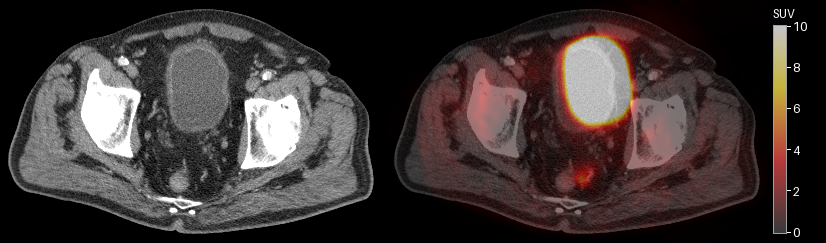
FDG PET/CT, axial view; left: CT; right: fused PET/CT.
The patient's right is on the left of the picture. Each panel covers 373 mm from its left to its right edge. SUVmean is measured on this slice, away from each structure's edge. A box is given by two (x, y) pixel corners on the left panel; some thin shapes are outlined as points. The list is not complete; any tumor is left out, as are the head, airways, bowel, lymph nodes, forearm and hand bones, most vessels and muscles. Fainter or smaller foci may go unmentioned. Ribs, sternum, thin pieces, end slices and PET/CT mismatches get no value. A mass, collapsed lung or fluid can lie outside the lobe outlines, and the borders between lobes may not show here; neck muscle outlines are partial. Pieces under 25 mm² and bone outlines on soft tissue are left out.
The slice passes through the pelvis.
[{"structure": "urinary bladder", "location": "(166, 43)-(228, 131)", "uptake": "peak above SUV 10, the top of the scale"}, {"structure": "left external iliac or femoral artery", "location": "(262, 70)-(272, 80)"}, {"structure": "right external iliac or femoral artery", "location": "(118, 56)-(127, 64)"}, {"structure": "left external iliac or femoral vein", "location": "(245, 76)-(260, 91)"}, {"structure": "right external iliac or femoral vein", "location": "(125, 64)-(138, 77)"}, {"structure": "left gluteus maximus", "location": "outline (339, 170) (346, 170) (351, 175) (352, 185) (348, 191) (335, 197) (268, 209) (240, 218) (205, 221) (202, 217) (204, 210) (248, 193) (323, 178)", "uptake": "SUVmean 0.6"}, {"structure": "right gluteus maximus", "location": "outline (35, 138) (48, 155) (59, 161) (72, 162) (124, 182) (154, 202) (157, 211) (148, 214) (92, 192) (31, 180) (25, 174) (24, 161)", "uptake": "SUVmean 0.5"}, {"structure": "left gluteus medius", "location": "(304, 112)-(351, 178)", "uptake": "SUVmean 0.6"}, {"structure": "right gluteus medius", "location": "(33, 85)-(67, 157)", "uptake": "SUVmean 1.0"}, {"structure": "left gluteus minimus", "location": "outline (321, 105) (328, 105) (331, 110) (323, 137) (301, 165) (292, 166) (290, 161) (309, 135) (316, 110)", "uptake": "SUVmean 0.8"}, {"structure": "right gluteus minimus", "location": "outline (64, 82) (70, 87) (70, 103) (94, 142) (92, 148) (81, 145) (70, 135) (59, 104) (59, 90)", "uptake": "SUVmean 0.9"}, {"structure": "left iliopsoas", "location": "(259, 73)-(315, 98)", "uptake": "SUVmean 0.4"}, {"structure": "right iliopsoas", "location": "(79, 52)-(127, 86)", "uptake": "SUVmean 1.0"}, {"structure": "left ilium and acetabulum", "location": "(241, 95)-(298, 168)", "uptake": "SUVmean 0.8"}, {"structure": "right ilium and acetabulum", "location": "(82, 70)-(140, 157)", "uptake": "SUVmean 1.1"}, {"structure": "sacrum", "location": "(156, 196)-(201, 211)"}, {"structure": "left femur", "location": "(273, 121)-(286, 136)"}]
Increased uptake in or close to the urinary bladder lies at (175, 34)-(247, 127); peak above SUV 10, the top of the scale.
There is also increased uptake at (192, 174)-(200, 182) (peak SUV 5.2 in this picture), outside the named organs.